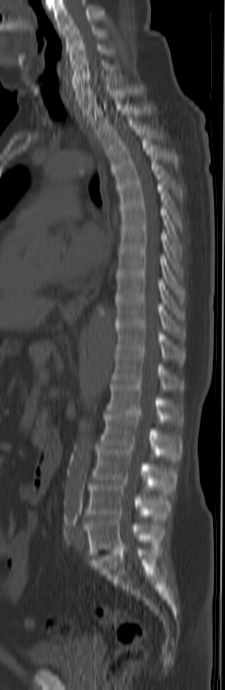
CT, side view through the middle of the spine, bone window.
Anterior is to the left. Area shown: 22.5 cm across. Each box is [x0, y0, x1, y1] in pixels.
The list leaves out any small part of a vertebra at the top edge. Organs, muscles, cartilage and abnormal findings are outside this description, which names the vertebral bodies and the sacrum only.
C2: [52, 0, 75, 34] (only partly shown). The C3 vertebra is at [66, 30, 81, 46]. The C4 vertebra is at [69, 45, 85, 64]. C5 at [74, 64, 88, 79]. C6: [74, 80, 89, 96]. C7: [81, 95, 95, 111]. T1: [90, 110, 108, 130]. T2: [102, 129, 119, 149]. The T3 vertebra is at [109, 149, 130, 169]. T4 at [115, 168, 137, 186]. T5 at [121, 185, 142, 205]. The T6 vertebra is at [122, 210, 145, 229]. T7 at [121, 230, 145, 249]. T8 at [118, 255, 145, 274]. The T9 vertebra is at [117, 278, 144, 299]. T10: [117, 303, 144, 324]. T11: [118, 330, 144, 349]. T12: [115, 360, 141, 380]. The L1 vertebra is at [110, 385, 140, 414]. The L2 vertebra is at [104, 415, 136, 444]. L3: [94, 450, 130, 479]. L4: [88, 485, 122, 514]. L5: [88, 520, 120, 550]. Sacrum and coccyx: [90, 545, 176, 664].